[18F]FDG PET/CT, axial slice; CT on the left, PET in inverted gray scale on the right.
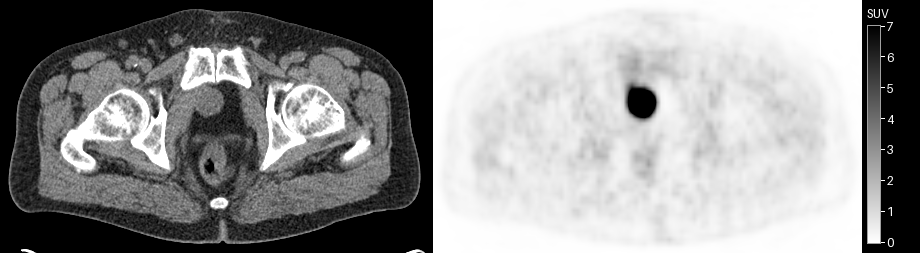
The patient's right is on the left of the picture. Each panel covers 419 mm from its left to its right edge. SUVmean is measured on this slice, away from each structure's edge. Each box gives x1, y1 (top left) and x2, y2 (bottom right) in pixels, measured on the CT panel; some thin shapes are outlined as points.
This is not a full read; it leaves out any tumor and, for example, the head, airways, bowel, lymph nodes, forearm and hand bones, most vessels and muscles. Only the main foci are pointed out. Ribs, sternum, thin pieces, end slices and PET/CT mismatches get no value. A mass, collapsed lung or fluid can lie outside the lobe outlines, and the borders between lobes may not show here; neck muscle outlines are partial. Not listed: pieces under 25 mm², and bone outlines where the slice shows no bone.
Pelvic level.
Anatomy and uptake:
Bladder: x1=193 y1=86 x2=221 y2=115; peak above the display maximum of SUV 7
Left femoral artery: x1=292 y1=51 x2=305 y2=61
Right femoral artery: x1=126 y1=56 x2=138 y2=66
Left femoral vein: x1=279 y1=56 x2=291 y2=67
Right femoral vein: x1=139 y1=59 x2=150 y2=70
Left gluteus maximus: x1=239 y1=159 x2=387 y2=221; mean SUV 0.7
Right gluteus maximus: x1=45 y1=167 x2=198 y2=221; mean SUV 0.7
Right gluteus medius: x1=45 y1=127 x2=59 y2=150
Left iliopsoas muscle: x1=300 y1=56 x2=345 y2=92; mean SUV 0.8
Right iliopsoas muscle: x1=88 y1=62 x2=124 y2=89; mean SUV 0.8
Left pelvic bone around the acetabulum: outline 277,83 290,86 273,91 273,109 305,139 262,169 269,142 266,103 269,87; mean SUV 1.2
Left pubis: x1=216 y1=48 x2=250 y2=87; mean SUV 1.5
Right pelvic bone around the acetabulum: x1=131 y1=90 x2=168 y2=169; mean SUV 1.1
Right pubis: x1=180 y1=48 x2=213 y2=89; mean SUV 1.9
Coccyx or lowest sacrum: x1=211 y1=197 x2=227 y2=207
Left femur: x1=282 y1=84 x2=346 y2=137 and x1=343 y1=132 x2=369 y2=161; mean SUV 0.6
Right femur: x1=61 y1=89 x2=149 y2=170; mean SUV 0.7